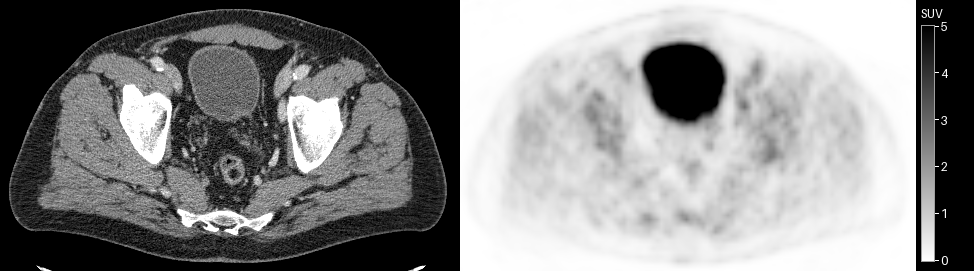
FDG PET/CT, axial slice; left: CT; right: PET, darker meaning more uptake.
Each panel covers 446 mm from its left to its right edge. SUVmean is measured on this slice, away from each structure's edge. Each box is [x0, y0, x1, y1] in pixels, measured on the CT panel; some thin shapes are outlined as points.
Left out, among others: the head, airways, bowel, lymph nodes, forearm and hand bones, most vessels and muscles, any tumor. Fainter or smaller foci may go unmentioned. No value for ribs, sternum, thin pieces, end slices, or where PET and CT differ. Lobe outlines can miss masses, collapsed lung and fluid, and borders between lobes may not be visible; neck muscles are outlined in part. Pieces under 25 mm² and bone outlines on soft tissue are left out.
The slice passes through the pelvis.
[{"structure": "bladder", "location": "[189, 46, 258, 117]", "uptake": "peak above the display maximum of SUV 5"}, {"structure": "left external iliac or femoral artery", "location": "[293, 64, 309, 78]"}, {"structure": "right external iliac or femoral artery", "location": "[150, 56, 163, 71]"}, {"structure": "left external iliac or femoral vein", "location": "[275, 67, 294, 95]", "uptake": "mean SUV 1.5"}, {"structure": "right external iliac or femoral vein", "location": "[164, 64, 182, 89]", "uptake": "mean SUV 1.3"}, {"structure": "left gluteus maximus", "location": "outline 400,168 406,172 409,181 409,195 402,203 330,218 282,237 270,234 272,225 313,196 343,189 369,176 389,175", "uptake": "mean SUV 0.6"}, {"structure": "right gluteus maximus", "location": "[47, 153, 178, 234]", "uptake": "mean SUV 0.7"}, {"structure": "left gluteus medius", "location": "[321, 107, 403, 184]", "uptake": "mean SUV 0.9"}, {"structure": "right gluteus medius", "location": "[58, 96, 114, 174]", "uptake": "mean SUV 1.1"}, {"structure": "left gluteus minimus", "location": "outline 361,99 368,99 371,104 362,134 343,157 329,163", "uptake": "mean SUV 0.9"}, {"structure": "right gluteus minimus", "location": "outline 98,95 105,96 135,155 124,151 99,123 96,118", "uptake": "mean SUV 1.1"}, {"structure": "left iliopsoas muscle", "location": "[299, 64, 360, 97]", "uptake": "mean SUV 1.0"}, {"structure": "right iliopsoas muscle", "location": "[107, 58, 165, 92]", "uptake": "mean SUV 0.8"}, {"structure": "left iliac bone and acetabulum", "location": "[287, 95, 342, 171]", "uptake": "mean SUV 1.6"}, {"structure": "right iliac bone and acetabulum", "location": "[121, 84, 170, 163]", "uptake": "mean SUV 1.7"}, {"structure": "sacrum", "location": "[177, 210, 272, 234]", "uptake": "mean SUV 1.4"}]